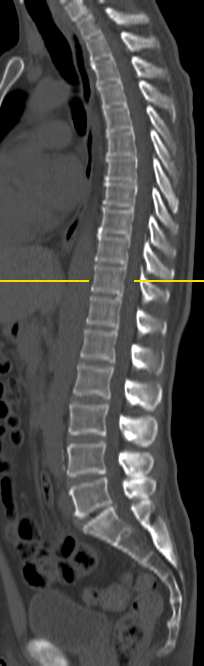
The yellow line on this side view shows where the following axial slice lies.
The line runs through the body of T11.
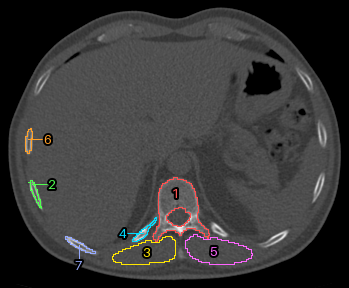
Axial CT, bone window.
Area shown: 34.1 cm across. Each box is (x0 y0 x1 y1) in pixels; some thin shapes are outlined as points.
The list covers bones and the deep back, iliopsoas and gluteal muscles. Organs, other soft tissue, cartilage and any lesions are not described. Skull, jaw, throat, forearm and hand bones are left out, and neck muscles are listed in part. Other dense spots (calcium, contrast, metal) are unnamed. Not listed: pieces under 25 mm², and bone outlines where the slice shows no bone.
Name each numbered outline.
1: T11 vertebra
2: right 9th rib
3: right deep back muscles
4: right 11th rib
5: left deep back muscles
6: right 8th rib
7: right 10th rib
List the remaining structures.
Left 7th rib: (295 68 312 90)
Left 8th rib: (318 120 326 145)
Left 9th rib: (313 171 325 201)
Left 10th rib: (261 229 289 247)
Left 11th rib: (209 223 228 236)
Right 7th rib: (35 68 52 93)